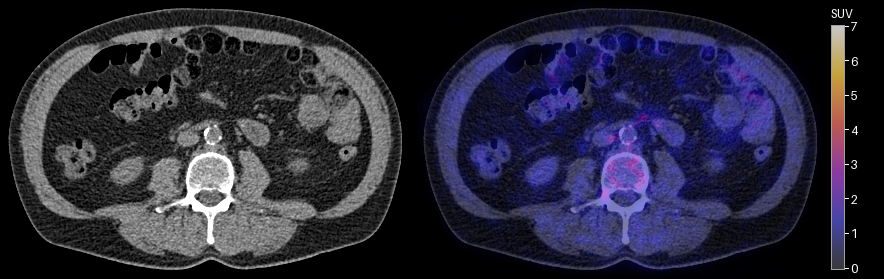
FDG PET/CT, axial slice; left: CT; right: fused PET/CT.
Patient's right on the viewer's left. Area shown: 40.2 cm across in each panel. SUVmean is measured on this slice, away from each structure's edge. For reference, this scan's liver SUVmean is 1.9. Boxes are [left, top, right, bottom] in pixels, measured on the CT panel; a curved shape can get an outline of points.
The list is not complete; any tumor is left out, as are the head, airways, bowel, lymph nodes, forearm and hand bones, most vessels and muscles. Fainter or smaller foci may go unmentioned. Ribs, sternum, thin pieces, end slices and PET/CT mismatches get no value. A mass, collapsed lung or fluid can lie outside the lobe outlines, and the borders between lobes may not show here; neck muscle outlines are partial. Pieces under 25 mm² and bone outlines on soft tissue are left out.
Abdominal level.
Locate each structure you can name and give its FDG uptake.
[{"structure": "left kidney", "location": "[290, 159, 306, 169]"}, {"structure": "right kidney", "location": "[110, 157, 142, 183]"}, {"structure": "aorta", "location": "[204, 125, 222, 144]", "uptake": "mean SUV 1.6, below the liver"}, {"structure": "IVC", "location": "[178, 130, 199, 146]", "uptake": "mean SUV 1.5, below the liver"}, {"structure": "left paraspinal muscles", "location": "[217, 210, 291, 252]", "uptake": "mean SUV 0.9"}, {"structure": "right paraspinal muscles", "location": "[124, 211, 205, 252]", "uptake": "mean SUV 0.8"}, {"structure": "left psoas muscle", "location": "[240, 151, 266, 197]", "uptake": "mean SUV 1.0"}, {"structure": "right psoas muscle", "location": "[149, 157, 179, 198]", "uptake": "mean SUV 0.9"}, {"structure": "vertebra", "location": "outline 206,153 225,156 231,162 234,176 226,192 201,189 192,194 195,201 209,208 231,199 225,210 214,214 212,243 207,240 209,222 202,210 193,209 189,203 172,204 187,197 187,168 195,157", "uptake": "mean SUV 1.9"}]